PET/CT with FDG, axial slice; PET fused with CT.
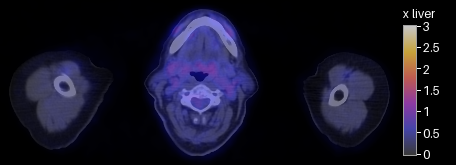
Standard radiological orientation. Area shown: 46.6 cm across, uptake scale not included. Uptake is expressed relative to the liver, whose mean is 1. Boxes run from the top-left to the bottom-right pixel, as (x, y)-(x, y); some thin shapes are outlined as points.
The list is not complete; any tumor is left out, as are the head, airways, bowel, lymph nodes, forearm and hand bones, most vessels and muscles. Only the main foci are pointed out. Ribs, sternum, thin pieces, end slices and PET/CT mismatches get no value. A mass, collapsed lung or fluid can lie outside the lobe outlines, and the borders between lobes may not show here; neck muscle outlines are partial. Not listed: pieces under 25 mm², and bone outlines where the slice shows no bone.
Level of the upper cervical spine.
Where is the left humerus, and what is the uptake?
At (329, 84)-(348, 105); mean uptake 0.1 times the liver's.
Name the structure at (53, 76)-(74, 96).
Right humerus, mean uptake 0.3 times the liver's.
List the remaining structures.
Cervical vertebra: (179, 85)-(222, 112)